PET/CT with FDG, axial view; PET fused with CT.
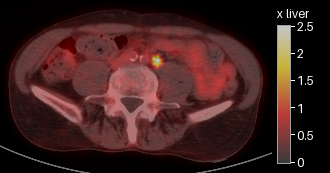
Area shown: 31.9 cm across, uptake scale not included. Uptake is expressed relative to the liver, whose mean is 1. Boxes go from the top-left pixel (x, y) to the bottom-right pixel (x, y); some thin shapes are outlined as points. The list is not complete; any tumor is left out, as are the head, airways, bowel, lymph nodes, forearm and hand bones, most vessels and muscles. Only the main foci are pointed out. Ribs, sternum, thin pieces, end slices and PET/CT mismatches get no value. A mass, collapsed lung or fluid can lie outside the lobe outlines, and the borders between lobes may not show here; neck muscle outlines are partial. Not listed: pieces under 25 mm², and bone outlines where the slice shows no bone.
Lower abdomen, at the iliac crests.
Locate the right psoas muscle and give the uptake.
At (72, 60) to (108, 95); about 0.3 x liver.
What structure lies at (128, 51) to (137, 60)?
Right common iliac artery.
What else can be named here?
Vertebra: outline (136, 67) (146, 67) (155, 76) (155, 96) (159, 101) (175, 103) (178, 106) (161, 108) (151, 120) (145, 111) (140, 110) (134, 117) (135, 140) (131, 142) (128, 121) (121, 109) (117, 108) (108, 114) (103, 105) (86, 98) (105, 94) (111, 76) (118, 69); about 0.5 x liver
Right iliac bone: outline (31, 86) (77, 107) (80, 110) (80, 121) (70, 120) (36, 96); about 0.5 x liver
Left psoas muscle: (157, 63) to (189, 101); about 0.3 x liver
Right paraspinal muscles: (82, 115) to (126, 146); about 0.3 x liver
Left iliac bone: outline (228, 101) (231, 103) (225, 109) (209, 118) (198, 121) (189, 119) (188, 115) (190, 114)
Left common iliac artery: (139, 55) to (148, 63)
Left paraspinal muscles: (139, 122) to (183, 148); about 0.3 x liver
Further areas of uptake in the abdomen or pelvis: (153, 58) to (158, 63); peak above the display maximum of 2.5 x liver.